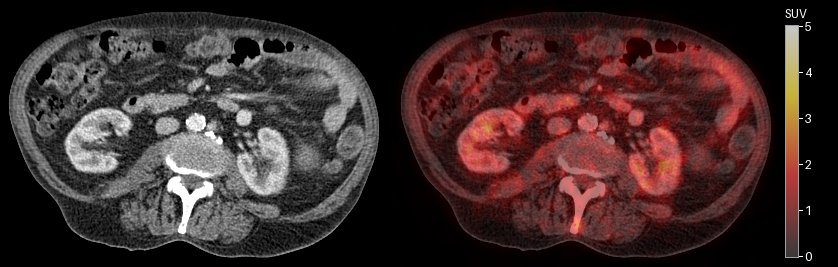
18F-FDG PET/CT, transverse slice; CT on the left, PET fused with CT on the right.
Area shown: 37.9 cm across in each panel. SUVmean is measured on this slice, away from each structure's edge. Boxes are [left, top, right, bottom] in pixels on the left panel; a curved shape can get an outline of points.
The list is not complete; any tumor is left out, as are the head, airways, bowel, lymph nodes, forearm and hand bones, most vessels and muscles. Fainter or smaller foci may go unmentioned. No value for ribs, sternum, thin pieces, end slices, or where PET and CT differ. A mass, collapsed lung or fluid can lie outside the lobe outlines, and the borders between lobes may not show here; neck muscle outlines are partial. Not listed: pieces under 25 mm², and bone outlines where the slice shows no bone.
The slice passes through the abdomen.
Left kidney [237, 128, 289, 195]: SUVmean 1.7. Right kidney, [65, 108, 130, 171], SUVmean 1.8. The pancreas is at [145, 94, 187, 113], SUVmean 1.5. Aorta [187, 112, 206, 130]: SUVmean 1.2. Inferior vena cava, [156, 117, 178, 133], SUVmean 1.2. Left deep back muscles, [193, 199, 249, 239], SUVmean 0.7. The right deep back muscles are at [122, 193, 178, 233], SUVmean 0.6. Left psoas [225, 154, 246, 193]: SUVmean 0.7. Right psoas [130, 142, 161, 181]: SUVmean 1.0. Vertebrae (parts of two levels): [207, 132, 213, 138] and [171, 165, 189, 171] and [167, 177, 180, 190] and [205, 182, 212, 195] and outline 176,183 180,183 188,194 202,186 206,188 206,195 193,202 184,232 179,232 184,203 181,196 173,190.